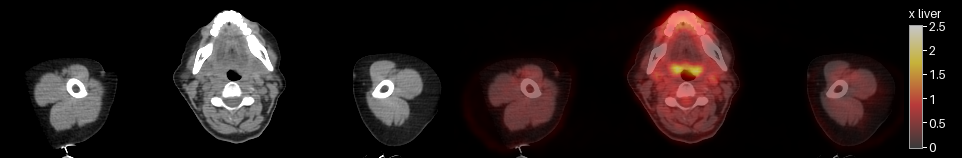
FDG PET/CT, axial slice; CT on the left, PET fused with CT on the right.
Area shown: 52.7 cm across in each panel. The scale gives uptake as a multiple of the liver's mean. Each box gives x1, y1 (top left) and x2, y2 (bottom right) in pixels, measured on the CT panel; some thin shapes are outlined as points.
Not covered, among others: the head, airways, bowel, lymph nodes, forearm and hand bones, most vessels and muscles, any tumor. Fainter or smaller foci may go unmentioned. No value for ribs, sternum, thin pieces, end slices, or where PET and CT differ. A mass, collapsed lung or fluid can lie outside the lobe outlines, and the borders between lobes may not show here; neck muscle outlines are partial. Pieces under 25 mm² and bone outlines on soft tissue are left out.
Level of the middle cervical spine.
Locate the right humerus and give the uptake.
At x1=67 y1=79 x2=86 y2=97; mean uptake 0.4 times the liver's.
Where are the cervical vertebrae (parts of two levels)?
At x1=224 y1=82 x2=239 y2=96 and x1=240 y1=98 x2=252 y2=106 and x1=212 y1=98 x2=220 y2=103 and x1=214 y1=100 x2=231 y2=109.
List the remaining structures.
Left humerus: x1=373 y1=80 x2=393 y2=97; mean uptake 0.3 times the liver's
Focal uptake at the level of the middle of the neck, near the midline, in front of the spine, at x1=218 y1=65 x2=247 y2=75: peak uptake 2.0 times the liver's mean.